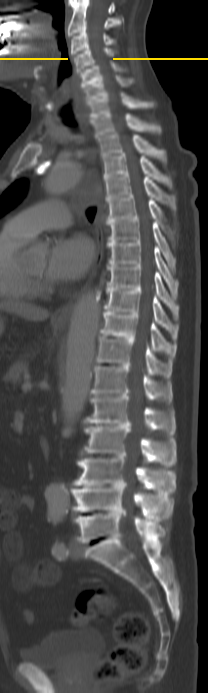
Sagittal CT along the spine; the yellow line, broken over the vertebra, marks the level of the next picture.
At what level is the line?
The line crosses the C4 vertebral body.
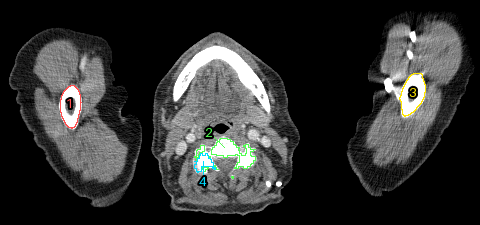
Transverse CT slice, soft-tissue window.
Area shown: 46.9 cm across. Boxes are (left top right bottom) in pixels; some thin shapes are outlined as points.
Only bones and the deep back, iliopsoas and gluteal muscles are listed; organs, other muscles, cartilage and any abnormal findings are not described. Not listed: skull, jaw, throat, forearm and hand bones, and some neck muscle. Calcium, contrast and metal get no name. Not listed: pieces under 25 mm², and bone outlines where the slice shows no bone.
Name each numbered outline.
1: right humerus
2: C4
3: left humerus
4: C5